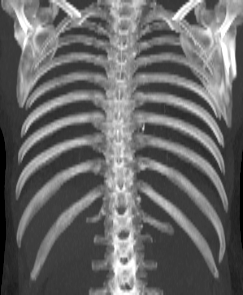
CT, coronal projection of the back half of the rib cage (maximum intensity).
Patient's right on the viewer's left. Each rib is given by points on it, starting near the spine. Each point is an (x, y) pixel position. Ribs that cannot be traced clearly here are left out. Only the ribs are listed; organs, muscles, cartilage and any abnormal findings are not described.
Right rib 1: (98, 8)
Left rib 1: (156, 7)
Right rib 2: (76, 13)
Left rib 2: (176, 16)
Right rib 3: (95, 26)
Right rib 4: (95, 41) (74, 38)
Left rib 4: (153, 41) (174, 40)
Right rib 5: (94, 59) (73, 56) (51, 63)
Left rib 5: (152, 58) (173, 57)
Right rib 6: (92, 76) (71, 77) (50, 85)
Left rib 6: (150, 76) (171, 79) (191, 85)
Right rib 7: (91, 95) (70, 97) (48, 106)
Left rib 7: (149, 96) (169, 99) (190, 106)
Right rib 8: (90, 116) (69, 120) (48, 130)
Left rib 8: (148, 117) (169, 121) (189, 130)
Right rib 9: (90, 140) (69, 144) (48, 156)
Left rib 9: (148, 140) (169, 145) (190, 156)
Right rib 10: (90, 165) (70, 173) (50, 189)
Left rib 10: (148, 164) (170, 173) (191, 191)
Right rib 11: (91, 196) (71, 212) (52, 234)
Left rib 11: (150, 191) (171, 209) (194, 233)
Right rib 12: (93, 218)
Left rib 12: (151, 220) (171, 228)